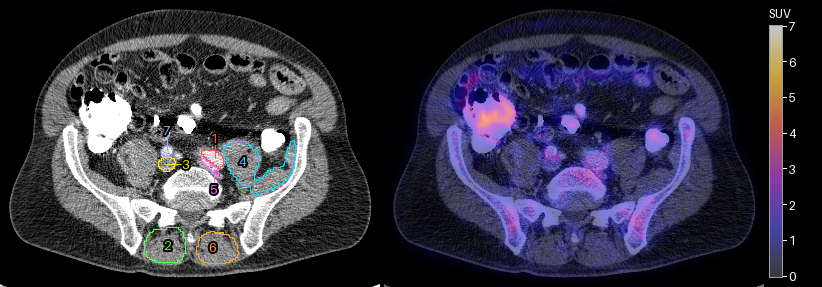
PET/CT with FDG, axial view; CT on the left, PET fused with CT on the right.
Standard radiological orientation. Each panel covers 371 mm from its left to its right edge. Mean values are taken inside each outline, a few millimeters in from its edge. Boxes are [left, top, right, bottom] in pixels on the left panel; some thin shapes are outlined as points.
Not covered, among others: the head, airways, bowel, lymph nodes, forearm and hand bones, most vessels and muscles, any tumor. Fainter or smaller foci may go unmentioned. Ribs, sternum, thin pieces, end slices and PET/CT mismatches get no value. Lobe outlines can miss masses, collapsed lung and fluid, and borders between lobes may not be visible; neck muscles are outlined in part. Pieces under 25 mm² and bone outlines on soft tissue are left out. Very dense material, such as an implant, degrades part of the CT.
Pelvic level.
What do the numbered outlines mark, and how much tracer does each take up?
1: left iliac artery
2: right deep back muscles, SUVmean about 0.5
3: right iliac vein
4: left iliopsoas, SUVmean about 0.6
5: left iliac vein
6: left deep back muscles, SUVmean about 0.7
7: right iliac artery
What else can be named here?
Left gluteus medius: outline 315,143 322,149 328,174 323,199 311,213 269,236 267,223 278,206 303,182; SUVmean about 0.5
Right gluteus medius: outline 55,164 60,164 81,189 112,215 118,229 115,236 70,213 59,202 52,180; SUVmean about 0.4
Right psoas: [118, 140, 155, 183]; SUVmean about 0.7
Right iliacus: outline 87,167 112,183 122,186 126,189 125,193 115,193 98,185 87,173
Left ilium: outline 298,117 306,118 311,127 305,169 292,188 271,207 263,223 262,243 247,254 239,237 255,198 279,189 293,173 298,142 295,120; SUVmean about 2.0
Right ilium: outline 69,124 77,130 78,160 89,180 107,194 128,198 135,228 142,237 132,254 121,243 121,227 113,212 73,176 62,137 62,130; SUVmean about 1.8
Sacrum: [131, 199, 175, 221] and [207, 201, 250, 222]; SUVmean about 1.8
Vertebra: [164, 167, 220, 197] and [164, 219, 174, 224] and [209, 220, 216, 225] and [188, 234, 193, 240]; SUVmean about 2.2
Further areas of uptake in the abdomen or pelvis: [97, 112, 112, 125]; peak SUV 4.8 in this picture.